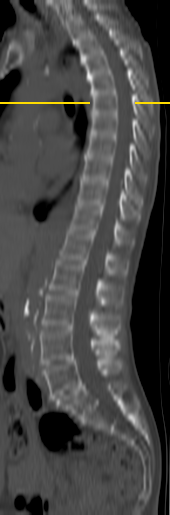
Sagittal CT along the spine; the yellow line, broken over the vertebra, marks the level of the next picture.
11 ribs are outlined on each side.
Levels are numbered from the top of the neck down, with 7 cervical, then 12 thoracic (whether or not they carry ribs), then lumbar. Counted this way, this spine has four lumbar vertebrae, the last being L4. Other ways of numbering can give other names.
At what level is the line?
The line crosses the T6 vertebral body.
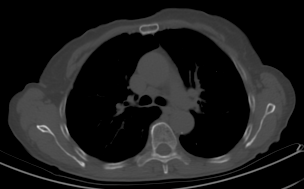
CT, axial slice, bone window.
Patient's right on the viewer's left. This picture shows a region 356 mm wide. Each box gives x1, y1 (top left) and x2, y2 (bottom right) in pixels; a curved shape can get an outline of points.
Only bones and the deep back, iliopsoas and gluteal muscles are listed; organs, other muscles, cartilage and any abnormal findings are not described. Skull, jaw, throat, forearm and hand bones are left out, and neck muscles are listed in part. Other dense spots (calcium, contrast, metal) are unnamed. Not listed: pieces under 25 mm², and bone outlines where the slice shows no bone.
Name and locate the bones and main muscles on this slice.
Labeled structures:
- Part of T5: x1=163 y1=164 x2=167 y2=173
- T6: x1=137 y1=122 x2=188 y2=165
- Left rib 3: x1=233 y1=60 x2=246 y2=79
- Left rib 4: x1=248 y1=95 x2=254 y2=110
- Left rib 5: x1=243 y1=125 x2=251 y2=141
- Left rib 6: x1=209 y1=155 x2=229 y2=162
- Right rib 3: x1=60 y1=99 x2=65 y2=116
- Right rib 4: x1=61 y1=125 x2=68 y2=138
- Right rib 5: x1=76 y1=148 x2=86 y2=159
- Right rib 6: x1=104 y1=162 x2=124 y2=168
- Sternum: x1=139 y1=23 x2=158 y2=34
- Left scapula: x1=246 y1=103 x2=274 y2=146
- Right scapula: x1=37 y1=124 x2=84 y2=166
- Left paraspinal muscles: x1=169 y1=161 x2=191 y2=172
- Right paraspinal muscles: x1=133 y1=161 x2=161 y2=174